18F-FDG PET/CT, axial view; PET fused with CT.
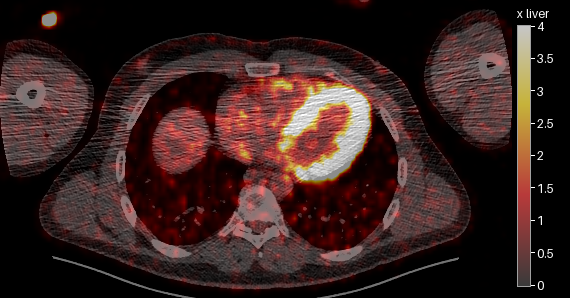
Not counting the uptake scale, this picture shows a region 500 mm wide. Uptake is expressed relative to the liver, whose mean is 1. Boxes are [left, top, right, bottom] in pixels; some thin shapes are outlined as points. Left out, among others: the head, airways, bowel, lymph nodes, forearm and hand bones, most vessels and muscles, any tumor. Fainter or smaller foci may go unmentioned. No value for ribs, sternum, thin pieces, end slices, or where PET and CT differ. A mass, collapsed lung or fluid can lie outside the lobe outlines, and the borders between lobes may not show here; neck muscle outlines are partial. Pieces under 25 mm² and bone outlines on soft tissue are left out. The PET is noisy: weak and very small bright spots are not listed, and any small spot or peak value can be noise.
Level of the lung bases and upper abdomen.
| Structure | Location | Uptake |
|---|---|---|
| liver | [155, 111, 205, 168] | mean uptake on this slice 0.9 times the whole liver's mean |
| lower lobe of the left lung | [281, 168, 397, 250] | about 0.5 x liver |
| lower lobe of the right lung | [126, 137, 246, 245] | about 0.4 x liver |
| middle lobe of the right lung | [130, 73, 225, 139] | about 0.2 x liver |
| upper lobe of the left lung | [344, 116, 397, 173] | about 0.2 x liver |
| heart muscle | outline 326,87 344,87 356,94 367,110 367,125 362,139 344,162 327,173 306,173 298,166 317,166 336,157 351,140 357,126 355,104 342,94 331,94 318,100 302,122 282,140 278,139 277,130 281,124 309,95 | above the display maximum of 4 x liver |
| left atrium | [268, 146, 297, 166] | about 1.8 x liver |
| right atrium | [217, 98, 273, 159] | about 1.1 x liver |
| left ventricle | [281, 95, 357, 165] | about 1.9 x liver |
| right ventricle | [243, 78, 330, 134] | about 1.2 x liver |
| aorta | [270, 174, 292, 196] | about 0.8 x liver |
| IVC | [242, 159, 251, 162] | - |
| left paraspinal muscles | [264, 240, 311, 268] | about 0.3 x liver |
| right paraspinal muscles | [204, 240, 253, 266] | about 0.1 x liver |
| left humerus | [478, 53, 505, 78] | about 0.3 x liver |
| right humerus | [16, 81, 45, 108] | about 0.2 x liver |
| sternum | [244, 63, 279, 75] | - |
| vertebrae (parts of two levels) | [248, 189, 279, 220] and [237, 224, 250, 231] and [268, 226, 276, 231] and [234, 229, 277, 246] | - |
| right ribs | [127, 94, 150, 128] and [117, 150, 125, 180] and [121, 195, 134, 225] and [219, 212, 238, 234] and [152, 240, 188, 256] | - |
| left ribs | [331, 69, 337, 79] and [380, 107, 397, 139] and [398, 158, 407, 185] and [385, 198, 399, 228] and [276, 215, 289, 234] and [323, 246, 362, 260] | - |
A focus of increased uptake lies beside the right arm, where the CT shows air, at [42, 12, 56, 26]; peak above the display maximum of 4 x liver. Tracer in an arm vein, in the injection line or on the skin can give uptake in or beside an arm.